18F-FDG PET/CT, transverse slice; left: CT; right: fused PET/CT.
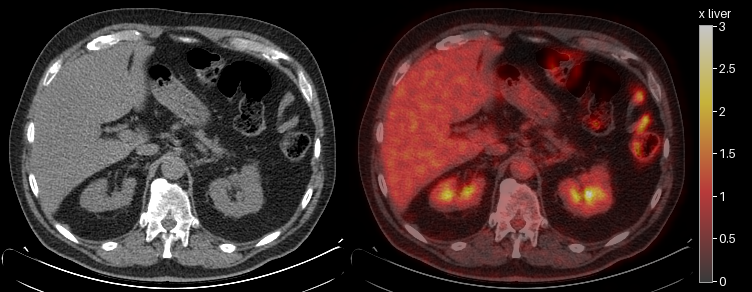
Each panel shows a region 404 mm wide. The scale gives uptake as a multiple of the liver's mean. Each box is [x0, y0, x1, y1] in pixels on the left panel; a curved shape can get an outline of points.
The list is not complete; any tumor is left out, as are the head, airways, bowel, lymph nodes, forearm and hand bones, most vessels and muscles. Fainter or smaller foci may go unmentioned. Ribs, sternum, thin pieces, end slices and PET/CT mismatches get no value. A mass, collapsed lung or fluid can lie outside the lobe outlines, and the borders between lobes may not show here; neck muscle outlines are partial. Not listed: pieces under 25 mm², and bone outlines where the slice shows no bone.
Abdomen.
Outlined structures:
Left adrenal: [193, 158, 214, 166]
Left kidney: [209, 165, 263, 217]; about 1.2 x liver
Right kidney: [79, 178, 135, 210]; about 1.3 x liver
Liver: [33, 42, 154, 213]; here 1.0 times the whole liver's mean
Pancreas: outline 197,131 203,131 206,138 217,141 230,154 223,153 219,157 215,155 198,139 196,136
Stomach with its contents: [145, 63, 210, 127]; about 0.6 x liver
Aorta: [161, 156, 186, 178]; about 0.8 x liver
IVC: [136, 144, 158, 154]
Portal or splenic vein: [118, 127, 135, 140] and [195, 142, 206, 153]
Left paraspinal muscles: [173, 237, 228, 265]; about 0.3 x liver
Right paraspinal muscles: [105, 235, 161, 263]; about 0.3 x liver
Vertebrae (parts of two levels): [146, 184, 192, 245] and [163, 237, 172, 256]; about 0.6 x liver
Right ribs: [44, 65, 57, 84] and [28, 123, 32, 141] and [29, 174, 37, 195] and [140, 214, 147, 226] and [56, 225, 76, 242] and [102, 242, 116, 249]
Left ribs: [302, 87, 311, 100] and [315, 139, 319, 156] and [302, 189, 311, 207] and [192, 219, 198, 226] and [257, 232, 279, 246] and [220, 245, 234, 251]
On PET there is increased uptake at [225, 193, 228, 198] and [236, 189, 245, 200], in or next to the left kidney (highest among them: peak above the display maximum of 3 x liver). On PET there is increased uptake at [95, 192, 101, 198] and [116, 188, 121, 193], in or next to the right kidney (brightest of these: up to 2.3 x liver).